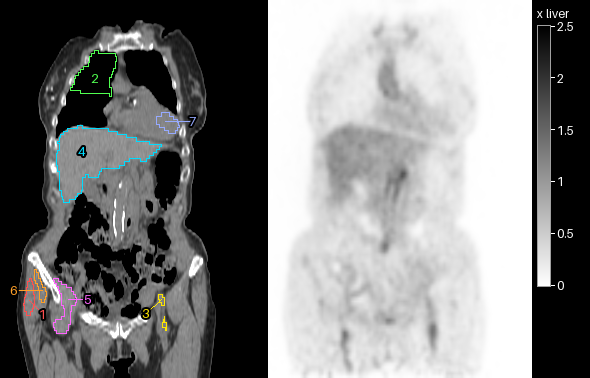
18F-FDG PET/CT, coronal slice; CT on the left, PET in inverted gray scale on the right.
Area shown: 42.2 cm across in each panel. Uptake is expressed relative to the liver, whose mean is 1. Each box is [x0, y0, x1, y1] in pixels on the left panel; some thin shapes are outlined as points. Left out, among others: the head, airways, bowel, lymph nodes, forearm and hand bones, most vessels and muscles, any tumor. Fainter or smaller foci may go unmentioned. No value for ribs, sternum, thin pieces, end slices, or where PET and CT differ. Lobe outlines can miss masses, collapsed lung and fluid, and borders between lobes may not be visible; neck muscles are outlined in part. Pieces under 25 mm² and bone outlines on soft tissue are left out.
The plane lies in the front part of the trunk.
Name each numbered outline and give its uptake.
1: right gluteus medius
2: right upper lobe, mean uptake 0.2 times the liver's
3: left iliac or femoral artery
4: liver, mean uptake on this slice 1.0 times the whole liver's mean
5: right iliopsoas, mean uptake 0.4 times the liver's
6: right gluteus minimus
7: myocardium
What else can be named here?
Urinary bladder: [116, 316, 126, 321]
Gallbladder: [83, 175, 95, 196]; mean uptake 0.5 times the liver's
Right lower lobe: [56, 116, 79, 133]
Right middle lobe: [60, 91, 109, 127]; mean uptake 0.3 times the liver's
Left upper lobe: [125, 50, 176, 111]; mean uptake 0.2 times the liver's
Right atrium: [104, 100, 119, 115]
Right ventricle: [118, 91, 170, 140]; mean uptake 0.7 times the liver's
Aorta: [113, 175, 131, 233] and [113, 75, 128, 93]; mean uptake 0.8 times the liver's
Right iliac artery: [76, 284, 79, 296]
Left external iliac or femoral vein: [154, 300, 161, 327]
Right external iliac or femoral vein: [77, 297, 81, 308]
Left iliopsoas: [165, 269, 187, 324]; mean uptake 0.3 times the liver's
Left pubic bone: outline 143,312 145,312 147,316 146,321 142,321 141,324 134,324 126,336 121,336 120,325 127,325 128,322 139,319 140,316 143,315; mean uptake 0.4 times the liver's
Left ilium: [189, 256, 202, 277]; mean uptake 0.4 times the liver's
Right ilium: outline 30,253 37,253 41,265 51,278 52,283 57,287 59,302 55,302 53,299 52,291 48,284 42,280 39,269 35,268 32,262 29,261; mean uptake 0.5 times the liver's
Right pubic bone: outline 81,312 91,312 91,315 96,316 97,319 109,322 110,325 117,325 117,336 112,336 99,324 88,324 86,319 82,318; mean uptake 0.5 times the liver's
Sternum: [108, 34, 142, 52]
Right ribs: [85, 56, 88, 61] and [69, 78, 73, 83] and [61, 97, 65, 105] and [53, 119, 57, 127] and [50, 137, 56, 146] and [50, 162, 53, 165]
Left ribs: [163, 56, 166, 61] and [172, 81, 175, 86] and [176, 103, 180, 111] and [180, 128, 184, 136] and [182, 147, 188, 155] and [184, 166, 188, 174]